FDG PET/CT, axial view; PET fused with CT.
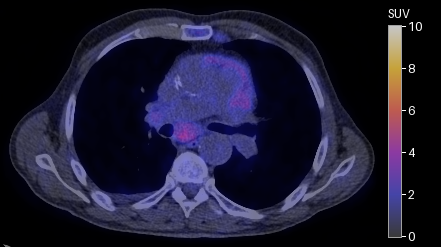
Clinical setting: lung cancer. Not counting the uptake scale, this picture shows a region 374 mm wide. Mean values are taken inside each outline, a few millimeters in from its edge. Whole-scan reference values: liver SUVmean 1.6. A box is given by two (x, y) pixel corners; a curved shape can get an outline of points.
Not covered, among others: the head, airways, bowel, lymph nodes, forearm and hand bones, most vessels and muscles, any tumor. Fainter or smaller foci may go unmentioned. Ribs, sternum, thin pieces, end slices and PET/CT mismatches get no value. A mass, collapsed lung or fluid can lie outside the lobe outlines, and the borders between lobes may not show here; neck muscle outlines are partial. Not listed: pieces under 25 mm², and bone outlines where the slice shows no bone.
Chest.
The left lower lobe is at (215, 143)-(316, 208), SUVmean about 0.4, well below the liver. The right lower lobe is at (75, 125)-(174, 192), SUVmean about 0.4, well below the liver. Left upper lobe (226, 40)-(320, 150): SUVmean about 0.4, well below the liver. The right upper lobe is at (73, 39)-(186, 133), SUVmean about 0.3, well below the liver. The aorta is at (177, 57)-(213, 93) and (198, 134)-(231, 165), SUVmean about 1.4, similar to the liver. The pulmonary artery is at (163, 63)-(248, 127) and (234, 136)-(251, 151), SUVmean about 1.7, similar to the liver. Left deep back muscles, (192, 206)-(229, 225), SUVmean about 0.8. Right deep back muscles (147, 205)-(182, 224): SUVmean about 0.8. Left scapula at outline (351, 156) (354, 156) (354, 160) (345, 174) (333, 178) (321, 190) (304, 198) (306, 193) (323, 186) (338, 166). Right scapula at outline (40, 154) (47, 154) (60, 178) (71, 188) (81, 192) (87, 200) (63, 184) (51, 170) (41, 167) (36, 161) (36, 156). Sternum at (179, 25)-(212, 39). The vertebrae (parts of two levels) are at (172, 152)-(208, 182) and (174, 188)-(185, 198) and (195, 189)-(206, 199) and (175, 197)-(202, 216) and (212, 203)-(220, 212). The right ribs are at (97, 29)-(140, 59) and (66, 96)-(74, 139) and (72, 160)-(85, 184) and outline (168, 175) (172, 179) (173, 186) (157, 202) (140, 209) (136, 209) (132, 205) (161, 189) and (92, 193)-(114, 210). Left ribs at (304, 66)-(323, 108) and (314, 139)-(326, 173) and outline (210, 179) (223, 196) (262, 216) (250, 218) (229, 213) (207, 190) (206, 185) and (281, 186)-(305, 210).
Focal uptake in the chest, near the midline, next to the pulmonary artery, at (173, 125)-(196, 141): peak SUV 4.3 in this picture.